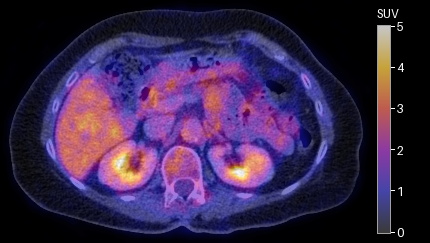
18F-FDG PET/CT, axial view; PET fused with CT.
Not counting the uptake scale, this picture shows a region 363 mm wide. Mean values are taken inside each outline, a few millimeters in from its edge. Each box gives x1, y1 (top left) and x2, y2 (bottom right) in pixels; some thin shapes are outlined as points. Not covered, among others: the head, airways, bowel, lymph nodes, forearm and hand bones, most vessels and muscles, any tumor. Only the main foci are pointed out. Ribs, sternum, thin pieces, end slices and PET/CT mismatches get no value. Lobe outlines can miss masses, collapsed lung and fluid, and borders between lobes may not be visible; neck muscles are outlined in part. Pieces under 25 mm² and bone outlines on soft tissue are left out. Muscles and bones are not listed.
The slice passes through the abdomen.
| Structure | Location | Uptake |
|---|---|---|
| left adrenal gland | x1=210 y1=128 x2=223 y2=139 | - |
| gallbladder | x1=97 y1=74 x2=115 y2=95 | - |
| left kidney | x1=208 y1=143 x2=273 y2=187 | SUVmean 2.8, similar to the liver |
| right kidney | x1=97 y1=140 x2=156 y2=189 | SUVmean 2.9, similar to the liver |
| liver | x1=54 y1=65 x2=138 y2=178 and x1=164 y1=50 x2=195 y2=59 | SUVmean 2.8 |
| pancreas | x1=154 y1=85 x2=203 y2=101 | - |
| stomach | x1=151 y1=50 x2=241 y2=87 | SUVmean 1.6, below the liver |
| aorta | x1=181 y1=119 x2=201 y2=141 | SUVmean 2.2, below the liver |
| inferior vena cava | x1=144 y1=116 x2=172 y2=138 | SUVmean 1.7, below the liver |
| portal and splenic vein | x1=153 y1=94 x2=196 y2=112 | SUVmean 1.8, below the liver |
On PET there is increased uptake at x1=232 y1=168 x2=245 y2=177, in or next to the left kidney (peak above SUV 5, the top of the scale). Increased uptake in or close to the right kidney lies at x1=115 y1=155 x2=126 y2=170; peak above SUV 5, the top of the scale.